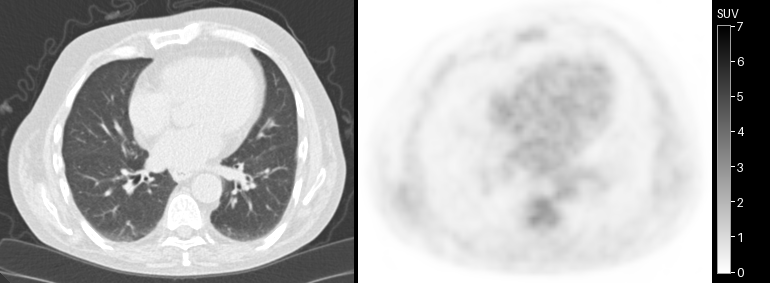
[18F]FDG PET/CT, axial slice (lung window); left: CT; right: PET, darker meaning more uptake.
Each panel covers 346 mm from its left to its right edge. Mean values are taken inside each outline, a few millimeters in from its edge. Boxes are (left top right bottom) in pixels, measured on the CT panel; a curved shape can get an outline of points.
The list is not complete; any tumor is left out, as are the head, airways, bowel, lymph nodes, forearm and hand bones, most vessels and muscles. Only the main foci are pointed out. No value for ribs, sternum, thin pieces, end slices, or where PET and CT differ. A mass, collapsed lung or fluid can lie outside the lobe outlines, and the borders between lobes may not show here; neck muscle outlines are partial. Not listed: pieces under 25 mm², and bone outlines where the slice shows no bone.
Thoracic level.
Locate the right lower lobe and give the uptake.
At (63 150 176 243); SUVmean 0.5.
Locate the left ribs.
At (257 45 267 53) and (296 93 304 118) and (299 139 307 161) and (293 179 301 206) and (256 225 284 249).
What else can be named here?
Right deep back muscles: (145 248 179 264); SUVmean 0.9
Left upper lobe: (234 48 298 155); SUVmean 0.4
Myocardium: outline 232,57 247,63 255,74 258,101 250,121 239,132 228,135 223,131 245,109 246,83 241,73 228,70 207,99 189,99 223,60; SUVmean 1.3
Vertebrae (parts of two levels): (168 194 201 229) and (162 237 205 249) and (183 253 188 264); SUVmean 2.4
Right atrium: (128 87 171 135); SUVmean 1.6
Left lower lobe: (211 145 296 241); SUVmean 0.5
Right middle lobe: (62 57 151 159); SUVmean 0.4
Right ribs: (66 76 84 107) and (54 125 61 142) and (54 154 61 172) and (60 180 68 203) and (82 222 113 249)
Left scapula: (303 169 324 203)
Right scapula: (42 190 71 233)
Left deep back muscles: (192 248 231 263); SUVmean 0.9
Left atrium: (156 122 221 169); SUVmean 1.7
Aorta: (192 174 221 203) and (172 110 185 124); SUVmean 1.7
Left ventricle: (189 71 245 132); SUVmean 1.6
Sternum: (151 30 188 48)
Right ventricle: (157 54 224 102); SUVmean 1.4